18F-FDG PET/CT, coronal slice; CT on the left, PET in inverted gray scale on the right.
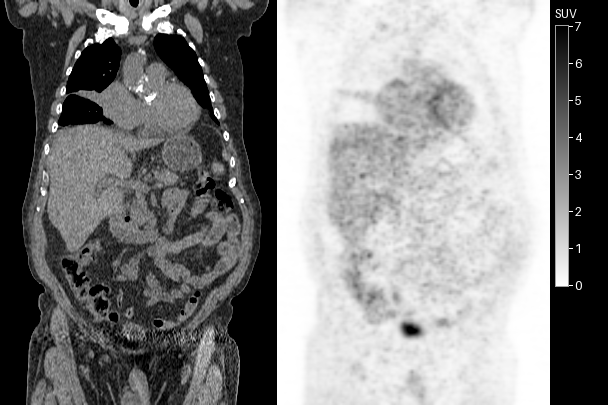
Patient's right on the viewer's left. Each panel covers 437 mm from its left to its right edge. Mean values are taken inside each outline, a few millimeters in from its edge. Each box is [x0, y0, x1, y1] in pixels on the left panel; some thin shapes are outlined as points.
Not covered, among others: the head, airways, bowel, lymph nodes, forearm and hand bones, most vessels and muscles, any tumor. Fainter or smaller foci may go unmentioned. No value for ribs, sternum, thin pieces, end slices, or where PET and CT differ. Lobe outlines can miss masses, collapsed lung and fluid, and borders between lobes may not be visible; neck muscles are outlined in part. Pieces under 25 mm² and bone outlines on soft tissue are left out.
The plane lies in the middle of the trunk.
The urinary bladder is at [123, 322, 141, 336], peak above SUV 7, the top of the scale. Liver [47, 126, 161, 250]: SUVmean 2.2. Right middle lobe [59, 96, 106, 125]: SUVmean 0.5. The left upper lobe is at outline 158,34 182,37 193,51 201,69 205,89 208,92 210,108 217,123 211,117 211,111 197,102 191,88 178,78 177,73 166,65 166,62 156,51 154,39, SUVmean 0.4. Right upper lobe [66, 37, 120, 96]: SUVmean 0.6. Pancreas [129, 191, 147, 224] and [153, 169, 177, 185]: SUVmean 1.4. The spleen is at [211, 163, 224, 173]. Stomach [162, 135, 201, 171]: SUVmean 0.8. The left thyroid lobe is at [139, 0, 149, 14] and [134, 9, 135, 16]. Right thyroid lobe, [119, 0, 133, 18], SUVmean 0.6. Myocardium [147, 82, 200, 130]: SUVmean 2.7. Right atrium, [103, 81, 138, 130], SUVmean 2.2. Left ventricle, [159, 90, 193, 125], SUVmean 2.4. Right ventricle [136, 97, 160, 134]: SUVmean 2.2. Aorta [123, 52, 143, 89]: SUVmean 1.7. Portal and splenic vein: [117, 180, 150, 192] and [152, 184, 161, 188]. The junction of the right ventricular outflow tract and the main pulmonary artery is at [147, 64, 165, 93], SUVmean 2.0. Left clavicle [142, 4, 169, 29]: SUVmean 0.5. The right clavicle is at [96, 9, 127, 33], SUVmean 0.5. Right ribs: [95, 28, 107, 42] and [84, 39, 91, 46] and [75, 51, 79, 57] and [67, 67, 70, 74] and [61, 86, 65, 95] and [56, 105, 61, 113] and [53, 124, 56, 132] and [45, 144, 48, 155] and [42, 171, 47, 181] and [40, 187, 43, 194]. The left ribs are at [158, 22, 172, 33] and [178, 30, 184, 36] and [189, 43, 193, 48] and [198, 58, 203, 65] and [204, 75, 208, 83] and [209, 92, 213, 100] and [214, 109, 219, 117] and [224, 131, 227, 140] and [230, 157, 233, 166] and [229, 178, 234, 186].